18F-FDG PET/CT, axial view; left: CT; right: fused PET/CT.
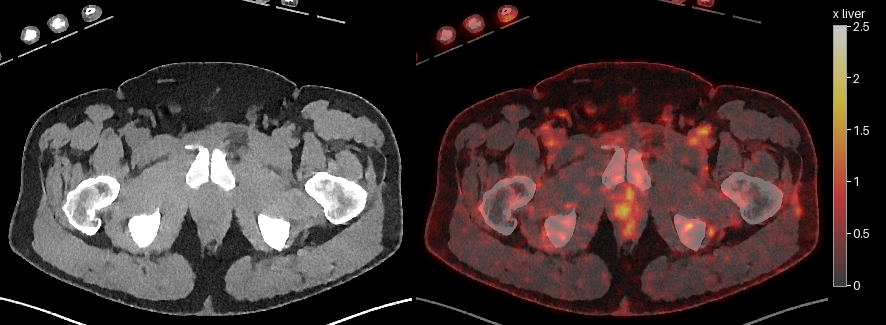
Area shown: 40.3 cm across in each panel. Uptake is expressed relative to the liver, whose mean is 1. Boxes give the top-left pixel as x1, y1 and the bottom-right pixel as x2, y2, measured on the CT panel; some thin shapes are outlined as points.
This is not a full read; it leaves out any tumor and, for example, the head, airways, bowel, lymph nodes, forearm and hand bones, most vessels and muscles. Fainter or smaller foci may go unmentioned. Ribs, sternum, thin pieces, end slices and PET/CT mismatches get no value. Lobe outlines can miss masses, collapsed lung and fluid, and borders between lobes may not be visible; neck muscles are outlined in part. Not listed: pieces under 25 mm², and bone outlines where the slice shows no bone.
The slice passes through the pelvis.
Right femoral artery at x1=126 y1=127 x2=133 y2=136. Right femoral vein at x1=134 y1=130 x2=145 y2=140. Left gluteus maximus x1=229 y1=214 x2=379 y2=297: mean uptake 0.2 times the liver's. The right gluteus maximus is at x1=37 y1=220 x2=191 y2=297, mean uptake 0.2 times the liver's. Left iliopsoas, x1=303 y1=135 x2=325 y2=168, mean uptake 0.2 times the liver's. Right iliopsoas x1=94 y1=130 x2=122 y2=169: mean uptake 0.2 times the liver's. Left ischium x1=258 y1=215 x2=289 y2=250: mean uptake 0.5 times the liver's. The left pubic body is at x1=210 y1=148 x2=234 y2=193, mean uptake 0.7 times the liver's. Right ischium, x1=129 y1=212 x2=160 y2=247, mean uptake 0.5 times the liver's. Right pubic body x1=186 y1=148 x2=208 y2=188: mean uptake 0.6 times the liver's. Left femur x1=306 y1=171 x2=366 y2=224: mean uptake 0.2 times the liver's. Right femur, x1=63 y1=176 x2=119 y2=233, mean uptake 0.2 times the liver's.